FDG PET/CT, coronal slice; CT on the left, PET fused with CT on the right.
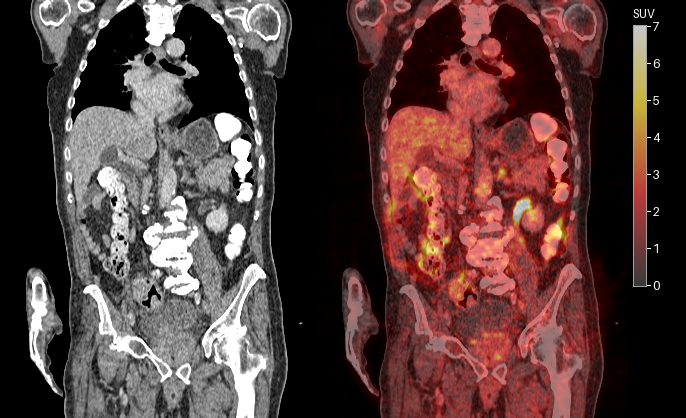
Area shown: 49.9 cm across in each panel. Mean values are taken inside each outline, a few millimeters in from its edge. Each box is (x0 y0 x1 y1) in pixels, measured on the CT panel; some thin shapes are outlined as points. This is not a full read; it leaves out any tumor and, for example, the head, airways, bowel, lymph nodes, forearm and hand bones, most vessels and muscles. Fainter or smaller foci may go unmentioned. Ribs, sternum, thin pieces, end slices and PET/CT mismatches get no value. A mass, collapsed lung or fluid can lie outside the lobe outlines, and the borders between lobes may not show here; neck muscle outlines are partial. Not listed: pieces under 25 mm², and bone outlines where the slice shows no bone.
The plane lies in the middle of the trunk.
Outlined structures:
Left adrenal gland: (182 169 194 183)
Gallbladder: (84 187 96 200)
Left kidney: (206 204 227 231); SUVmean 2.8
Liver: (69 107 156 201); SUVmean 2.9
Left lower lobe: outline 235,79 239,79 243,86 252,128 241,117 230,113 228,110 208,113 203,117 197,117 190,121 187,125 179,126 183,118 196,106 196,101 197,103 210,101 218,93 222,84 and (183 84 189 91) and (190 94 194 100); SUVmean 0.6
Right lower lobe: outline 75,101 107,101 118,105 128,105 128,108 120,110 114,106 94,104 93,106 82,108 73,121 72,111
Right middle lobe: (75 79 130 104); SUVmean 0.6
Left upper lobe: (173 6 238 102); SUVmean 0.6
Right upper lobe: (80 6 147 81); SUVmean 0.6
Pancreas: (183 156 201 166); SUVmean 1.6
Stomach: (173 118 219 158); SUVmean 1.4
Left atrium: (136 75 177 111); SUVmean 2.2
Right atrium: (132 101 152 115); SUVmean 2.5
Aorta: (159 169 176 207) and (166 39 184 57); SUVmean 2.7
Right iliac artery: (151 270 160 276) and (127 311 131 316)
Left iliac vein: (202 300 209 314)
Right external iliac vein: (129 315 134 325)
Inferior vena cava: (136 112 154 130) and (140 178 147 203); SUVmean 2.0
Portal and splenic vein: outline 117,148 120,148 124,156 134,157 135,159 142,161 144,168 135,166 134,164 130,164 119,158 117,155 and (178 159 182 162); SUVmean 2.3
Pulmonary artery: (129 66 149 80) and (179 64 198 74); SUVmean 2.8
Left gluteus medius: (251 281 266 344); SUVmean 1.2
Right gluteus medius: (83 309 87 320)
Left gluteus minimus: outline 244,298 248,298 248,320 255,335 258,337 259,344 257,348 255,348 252,337 241,320; SUVmean 1.3
Right gluteus minimus: (88 298 96 331); SUVmean 0.9
Left iliopsoas: outline 199,231 203,232 206,243 217,262 220,293 224,294 228,291 237,279 242,276 240,290 215,320 211,316 202,281 194,267 194,242; SUVmean 1.8
Right iliopsoas: (105 298 128 335) and (101 360 120 380); SUVmean 1.3
Left ilium and acetabulum: outline 249,264 257,264 264,276 255,281 243,298 238,321 239,325 245,328 245,331 242,336 224,335 218,340 214,340 210,347 210,353 206,357 202,351 204,334 225,312 241,290 244,272 249,267; SUVmean 1.6
Left pubic bone: (175 362 189 383); SUVmean 1.6
Right ilium, acetabulum and pubic bone: outline 88,285 96,285 100,292 115,335 120,339 126,336 140,337 152,353 167,364 170,369 170,376 161,381 162,377 151,359 135,357 129,351 118,350 116,348 117,343 113,340 112,335 100,333 97,302 90,293 83,291; SUVmean 1.5
Left femur: (214 334 265 417); SUVmean 1.1
Left humerus: (246 4 279 40); SUVmean 0.9
Right humerus: (39 0 70 25); SUVmean 0.7
Left scapula: (225 6 248 31); SUVmean 1.6
Right scapula: (77 0 93 10); SUVmean 1.2
Vertebrae (parts of 7 levels): (148 0 154 1) and (168 0 175 3) and (155 6 160 8) and (147 7 171 27) and (147 24 170 40) and (149 41 160 44) and (164 210 184 231) and (155 223 161 231) and (150 238 192 261) and (154 259 196 284); SUVmean 2.3
Right ribs: (116 0 133 10) and (144 6 149 12) and (98 21 107 27) and (87 39 95 50) and (80 62 86 70) and (74 79 79 89) and (68 97 74 108) and (65 120 71 130) and (65 146 69 158) and (66 172 71 181) and (68 193 70 201)
Left ribs: (172 6 180 12) and (211 15 222 23) and (228 36 234 46) and (235 54 240 63) and (239 71 245 81) and (246 88 251 98) and (249 107 255 119) and (255 131 260 143) and (259 156 263 168) and (258 186 260 196) and (254 212 258 218)
Increased uptake in or close to the left kidney lies at (196 197 216 224); peak above SUV 7, the top of the scale.
There is increased uptake outside the named organs at (234 217 248 237), (105 240 121 254), (102 255 106 265), (126 236 131 243) and (73 204 77 211) (brightest of these: peak SUV 6.3 in this picture). Uptake is also increased at (89 172 99 181) (peak SUV 4.7 in this picture).